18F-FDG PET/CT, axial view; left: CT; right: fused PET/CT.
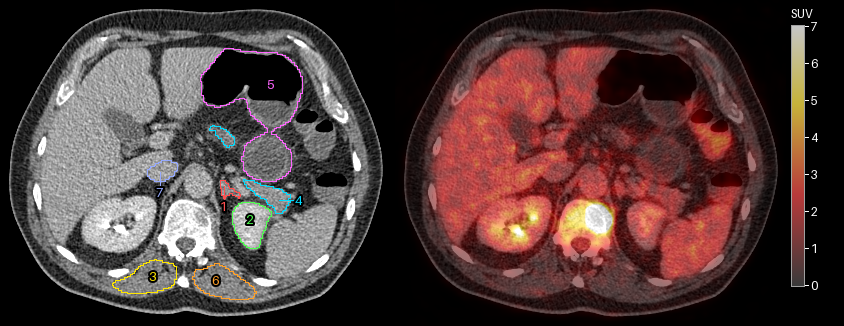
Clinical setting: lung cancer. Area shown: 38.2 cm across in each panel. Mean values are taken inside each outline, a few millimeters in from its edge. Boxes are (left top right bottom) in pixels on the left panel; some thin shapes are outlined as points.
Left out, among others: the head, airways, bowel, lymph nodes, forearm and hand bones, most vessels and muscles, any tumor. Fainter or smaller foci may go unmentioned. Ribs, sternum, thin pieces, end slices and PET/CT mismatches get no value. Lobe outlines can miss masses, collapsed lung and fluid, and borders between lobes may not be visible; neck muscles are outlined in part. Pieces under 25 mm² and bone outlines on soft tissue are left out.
Abdominal level.
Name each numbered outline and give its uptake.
1: left adrenal gland
2: left kidney, SUVmean about 2.4
3: right deep back muscles, SUVmean about 0.7
4: pancreas, SUVmean about 1.8
5: stomach, SUVmean about 0.5
6: left deep back muscles, SUVmean about 0.6
7: inferior vena cava, SUVmean about 1.6
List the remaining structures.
Gallbladder: (104 108 142 145); SUVmean about 1.2
Right kidney: (81 196 156 252); SUVmean about 3.2
Liver: (41 48 171 242) and (160 46 222 118); SUVmean about 2.2
Spleen: (266 205 337 278); SUVmean about 2.4
Aorta: (184 169 211 196); SUVmean about 2.1
Portal and splenic vein: (149 131 169 148) and (232 177 246 195); SUVmean about 1.8
Vertebrae (parts of two levels): (161 201 212 264) and (178 276 187 286); no mean, as the focus overlaps it
Right ribs: (57 85 71 104) and (38 137 45 153) and (33 185 40 207) and (57 246 77 262) and (109 269 127 276)
Left ribs: (334 103 346 121) and (354 152 359 170) and (347 199 354 218) and (307 254 328 270) and (255 279 276 285)
Increased uptake in or close to the right kidney lies at (97 228 107 235), (115 224 132 241) and (132 208 143 224); brightest of these: peak over SUV 7, where the scale ends.
A focus of increased uptake lies at the edge of the spine, at (166 201 218 238); peak over SUV 7, where the scale ends. A focus of increased uptake lies in the spine, at (168 231 175 241); peak SUV 4.5 in this picture.